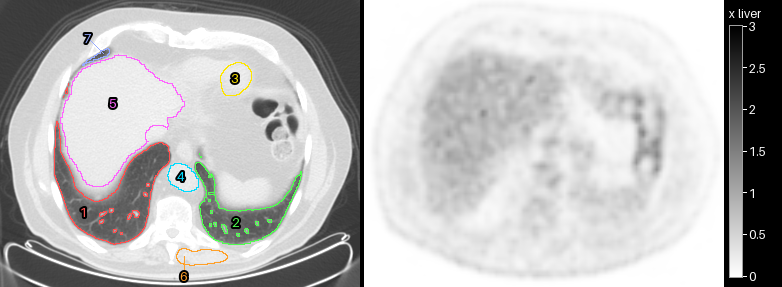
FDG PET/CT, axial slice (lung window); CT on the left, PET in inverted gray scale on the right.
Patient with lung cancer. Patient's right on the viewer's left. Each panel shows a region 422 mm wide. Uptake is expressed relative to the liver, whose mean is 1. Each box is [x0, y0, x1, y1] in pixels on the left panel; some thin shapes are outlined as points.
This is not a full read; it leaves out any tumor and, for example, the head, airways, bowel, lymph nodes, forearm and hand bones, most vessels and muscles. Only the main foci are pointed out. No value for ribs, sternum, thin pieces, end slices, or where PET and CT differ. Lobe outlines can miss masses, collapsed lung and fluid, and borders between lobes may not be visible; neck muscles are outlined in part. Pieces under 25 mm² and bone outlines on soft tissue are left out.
Level of the lung bases and upper abdomen.
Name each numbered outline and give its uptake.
1: right lower lobe, mean uptake 0.3 times the liver's
2: left lower lobe, mean uptake 0.3 times the liver's
3: myocardium
4: aorta, mean uptake 0.6 times the liver's
5: liver, here 0.8 times the whole liver's mean
6: left deep back muscles, mean uptake 0.2 times the liver's
7: right middle lobe
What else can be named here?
Spleen: [219, 172, 269, 203]
Right ventricle: [176, 57, 226, 97]; mean uptake 0.4 times the liver's
Inferior vena cava: [146, 126, 166, 140]
Right deep back muscles: [126, 245, 166, 262]; mean uptake 0.2 times the liver's
Right scapula: [39, 182, 46, 190]
Sternum: [167, 33, 197, 48]
Vertebrae (parts of two levels): [149, 197, 198, 249] and [166, 244, 177, 258]; mean uptake 0.5 times the liver's
Right ribs: [89, 47, 99, 55] and [59, 71, 68, 96] and [49, 125, 53, 152] and [52, 183, 62, 209] and outline 152,225 154,225 155,228 147,242 144,245 131,248 130,246 and [78, 237, 105, 252]
Left ribs: [297, 85, 306, 110] and [305, 136, 310, 163] and [290, 192, 300, 213] and [192, 227, 217, 247] and [242, 241, 269, 256]